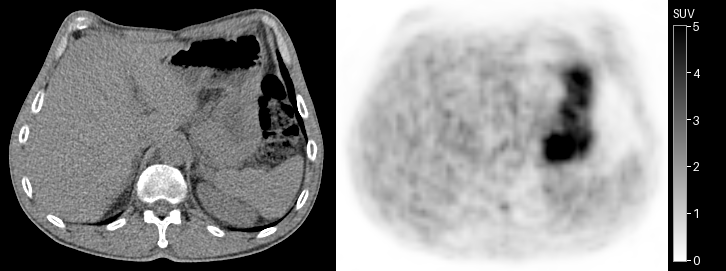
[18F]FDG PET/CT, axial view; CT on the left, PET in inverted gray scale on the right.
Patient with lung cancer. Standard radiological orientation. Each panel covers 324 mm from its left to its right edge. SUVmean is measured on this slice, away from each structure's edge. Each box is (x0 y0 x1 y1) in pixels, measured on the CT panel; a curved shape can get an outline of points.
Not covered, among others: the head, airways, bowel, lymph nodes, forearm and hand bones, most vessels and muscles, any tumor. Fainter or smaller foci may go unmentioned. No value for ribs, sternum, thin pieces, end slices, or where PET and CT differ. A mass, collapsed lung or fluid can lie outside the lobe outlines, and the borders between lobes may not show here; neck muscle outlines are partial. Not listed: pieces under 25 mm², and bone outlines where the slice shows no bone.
Abdominal level.
The left adrenal gland is at (197 162 204 174). Right adrenal gland: (130 153 139 180). Left kidney, (200 189 250 223), SUVmean 1.5. Liver (26 36 196 221): SUVmean 1.5. Left lower lobe: (280 59 295 101). The pancreas is at (203 124 210 134). The spleen is at (214 155 303 218), SUVmean 1.4. The stomach is at (165 36 261 166), SUVmean 2.9; within 1 cm of its outline or inside it: peak above SUV 5, the top of the scale. Aorta, (160 136 189 164), SUVmean 1.7. Inferior vena cava at (139 136 152 148). Left deep back muscles, (168 221 238 254), SUVmean 0.7. Right deep back muscles, (90 222 156 251), SUVmean 0.6. Vertebrae (parts of two levels) at (137 164 186 203) and (171 209 179 223) and (143 210 152 221) and outline 150,215 160,221 169,218 171,215 176,218 176,223 171,221 164,230 164,238 167,242 164,246 159,245 159,227 153,221 147,221. Right ribs: (33 90 44 111) and (19 125 27 141) and (22 176 30 195) and (46 215 62 226) and (107 219 125 229). Left ribs: (296 95 307 117) and (308 139 315 158) and (297 190 307 208) and (259 227 275 235) and (208 227 224 235).